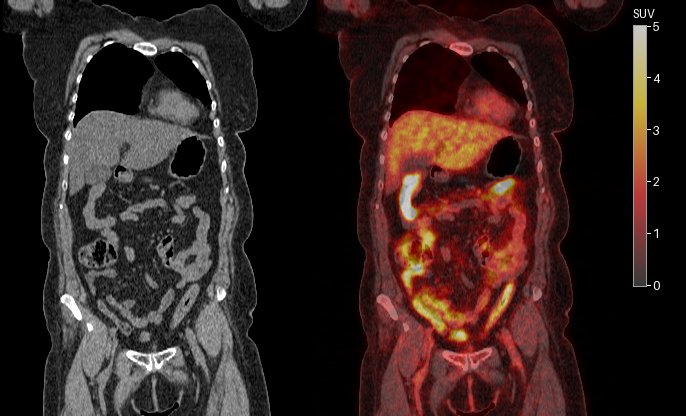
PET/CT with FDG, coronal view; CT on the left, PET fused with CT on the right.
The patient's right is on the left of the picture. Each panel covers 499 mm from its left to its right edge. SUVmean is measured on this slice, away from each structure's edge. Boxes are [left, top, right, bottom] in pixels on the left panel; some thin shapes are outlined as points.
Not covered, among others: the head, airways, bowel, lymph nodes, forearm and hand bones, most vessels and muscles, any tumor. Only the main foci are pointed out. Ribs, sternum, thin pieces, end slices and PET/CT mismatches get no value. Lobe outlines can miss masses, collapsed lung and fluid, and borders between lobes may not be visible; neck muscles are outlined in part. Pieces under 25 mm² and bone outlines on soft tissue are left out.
The plane lies in the front part of the trunk.
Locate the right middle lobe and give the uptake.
At [76, 84, 140, 113]; SUVmean 0.5.
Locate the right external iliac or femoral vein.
At [112, 335, 117, 353].
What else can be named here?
Left upper lobe: [155, 52, 210, 104]; SUVmean 0.2
Right ilium: [61, 294, 81, 319] and [86, 324, 91, 331]; SUVmean 1.1
Gallbladder: [85, 165, 111, 183]; SUVmean 1.0
Right upper lobe: [80, 43, 152, 87]; SUVmean 0.4
Right ribs: [104, 41, 111, 46] and [86, 56, 91, 61] and [77, 75, 81, 83] and [72, 94, 76, 102] and [68, 112, 73, 119] and [65, 131, 70, 138] and [63, 156, 67, 162] and [62, 180, 65, 188]
Sternum: [134, 41, 155, 55]
Left ilium: [218, 289, 225, 299]
Right pubic bone: [126, 350, 151, 370]; SUVmean 1.6
Left pubic bone: [153, 347, 175, 368]; SUVmean 1.4
Liver: [68, 111, 192, 196]; SUVmean 2.5
Left external iliac or femoral artery: outline 186,326 190,328 194,335 196,346 201,350 203,359 199,359 195,345 190,338 190,335 185,333
Right iliopsoas: [82, 309, 109, 376]; SUVmean 0.9
Right lower lobe: [73, 112, 83, 125]
Stomach: [168, 135, 206, 179] and [120, 172, 132, 181] and [143, 176, 150, 181]; SUVmean 0.1; in or next to it: peak above SUV 5, the top of the scale
Left ribs: [171, 47, 181, 51] and [193, 62, 196, 66] and [206, 81, 210, 89] and [212, 101, 215, 110] and [214, 120, 217, 126] and [218, 137, 222, 145] and [221, 159, 225, 171]
Right external iliac or femoral artery: [110, 326, 115, 334]
Right ventricle: [149, 88, 196, 125]; SUVmean 1.5
Left external iliac or femoral vein: [186, 334, 198, 357]
Right gluteus minimus: [68, 313, 70, 318]
Left iliopsoas: [195, 298, 220, 355]; SUVmean 0.9
Further areas of uptake in the abdomen or pelvis: [83, 174, 101, 218], [88, 262, 105, 282], [100, 304, 123, 323], [177, 187, 191, 194], [185, 287, 193, 304] and [137, 332, 148, 336]; highest among them: peak above SUV 5, the top of the scale.